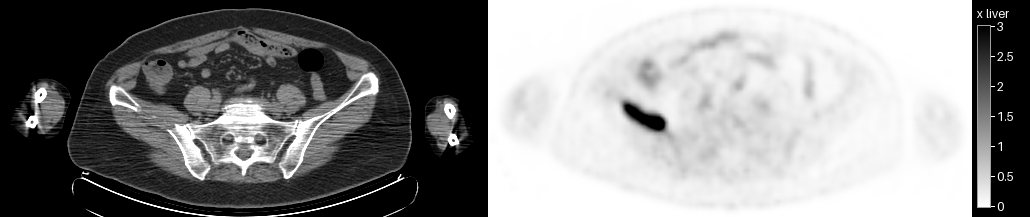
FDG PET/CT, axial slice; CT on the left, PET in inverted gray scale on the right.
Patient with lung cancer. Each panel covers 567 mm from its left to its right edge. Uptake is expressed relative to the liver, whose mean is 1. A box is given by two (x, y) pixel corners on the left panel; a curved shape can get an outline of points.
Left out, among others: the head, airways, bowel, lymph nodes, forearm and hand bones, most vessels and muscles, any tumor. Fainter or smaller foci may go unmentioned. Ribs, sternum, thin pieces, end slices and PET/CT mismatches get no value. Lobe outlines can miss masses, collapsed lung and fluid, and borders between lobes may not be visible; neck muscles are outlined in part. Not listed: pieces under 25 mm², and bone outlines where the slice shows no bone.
The slice passes through the pelvis.
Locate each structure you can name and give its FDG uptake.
| Structure | Location | Uptake |
|---|---|---|
| left iliac artery | (275, 102)-(280, 106) | - |
| right iliac artery | (213, 90)-(220, 99) | - |
| left iliac vein | (261, 99)-(281, 114) | - |
| right iliac vein | (208, 99)-(219, 113) | - |
| left deep back muscles | (248, 165)-(277, 182) | mean uptake 0.3 times the liver's |
| right deep back muscles | (211, 165)-(239, 181) | mean uptake 0.4 times the liver's |
| left gluteus maximus | (303, 149)-(334, 169) | - |
| right gluteus maximus | (148, 152)-(185, 175) | mean uptake 0.3 times the liver's |
| left gluteus medius | outline (366, 96) (371, 97) (373, 102) (367, 119) (320, 153) (308, 154) (308, 148) (319, 130) (336, 115) | mean uptake 0.2 times the liver's |
| right gluteus medius | outline (115, 107) (145, 118) (177, 145) (181, 156) (174, 157) (125, 131) (114, 117) | mean uptake 0.3 times the liver's |
| left psoas | (276, 85)-(304, 111) | mean uptake 0.2 times the liver's |
| left iliacus | outline (348, 90) (348, 94) (332, 108) (308, 118) (303, 117) (304, 113) (311, 108) (333, 100) | - |
| right iliopsoas | (140, 100)-(187, 123) | overlapped by the focus |
| right psoas | (185, 87)-(210, 112) | mean uptake 0.3 times the liver's |
| left ilium | outline (368, 73) (376, 78) (377, 91) (356, 99) (323, 121) (308, 142) (301, 162) (289, 177) (284, 177) (279, 164) (297, 137) (299, 122) (335, 109) (349, 96) (362, 76) | mean uptake 0.4 times the liver's |
| right ilium | (168, 125)-(209, 179) and (110, 86)-(139, 111) | mean uptake 0.6 times the liver's |
| sacrum | (188, 104)-(296, 174) | mean uptake 0.5 times the liver's |
A focus of increased uptake lies at the edge of the right iliopsoas, at (136, 103)-(176, 130); peak above 3 times the liver's mean, the top of the scale.